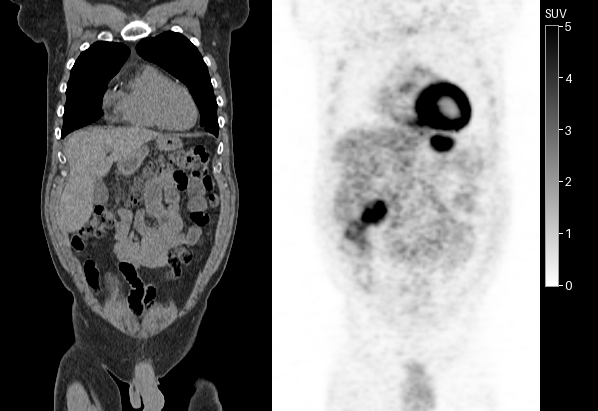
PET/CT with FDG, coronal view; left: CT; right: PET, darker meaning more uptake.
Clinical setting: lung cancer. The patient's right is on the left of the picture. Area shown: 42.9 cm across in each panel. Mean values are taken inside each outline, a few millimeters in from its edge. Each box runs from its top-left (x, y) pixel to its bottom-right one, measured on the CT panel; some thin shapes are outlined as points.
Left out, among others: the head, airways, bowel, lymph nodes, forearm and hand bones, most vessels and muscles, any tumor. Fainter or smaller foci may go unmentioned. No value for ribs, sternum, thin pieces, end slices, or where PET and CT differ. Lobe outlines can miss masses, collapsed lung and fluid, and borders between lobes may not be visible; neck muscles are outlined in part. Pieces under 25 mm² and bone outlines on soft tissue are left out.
The plane lies in the front part of the trunk.
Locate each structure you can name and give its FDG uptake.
| Structure | Location | Uptake |
|---|---|---|
| gallbladder | (93, 178) to (107, 204) | mean SUV 1.7 |
| liver | (56, 128) to (161, 232) | mean SUV 1.9 |
| lower lobe of the left lung | (204, 124) to (217, 134) | - |
| lower lobe of the right lung | (61, 133) to (63, 136) | - |
| middle lobe of the right lung | (61, 77) to (111, 134) | mean SUV 0.4 |
| upper lobe of the left lung | (137, 32) to (216, 127) | mean SUV 0.5 |
| upper lobe of the right lung | (67, 41) to (129, 85) | mean SUV 0.4 |
| stomach with its contents | (118, 145) to (149, 174) and (156, 133) to (182, 149) | mean SUV 4.2 |
| heart muscle | outline (167, 83) (180, 84) (193, 99) (197, 109) (197, 121) (192, 127) (175, 130) (174, 128) (161, 127) (153, 119) (149, 110) (149, 103) (154, 92) | above the display maximum of SUV 5 |
| right atrium | (102, 88) to (120, 119) and (121, 116) to (130, 121) | mean SUV 1.6 |
| left ventricle | (162, 90) to (192, 125) | mean SUV 4.1 |
| right ventricle | (120, 68) to (169, 127) | mean SUV 2.2 |
| sternum | (121, 21) to (149, 40) | - |
| right ribs | (98, 34) to (103, 38) and (80, 43) to (89, 50) and (67, 58) to (73, 68) and (60, 84) to (65, 91) and (57, 107) to (63, 115) and (56, 128) to (60, 138) and (59, 152) to (65, 162) | - |
| left ribs | (171, 26) to (180, 33) and (190, 38) to (197, 46) and (203, 58) to (209, 65) and (211, 79) to (215, 87) and (216, 98) to (222, 106) and (218, 118) to (223, 127) and (217, 143) to (221, 153) and (214, 163) to (220, 172) | - |
There is also increased uptake at (89, 201) to (114, 224) (peak above the display maximum of SUV 5).